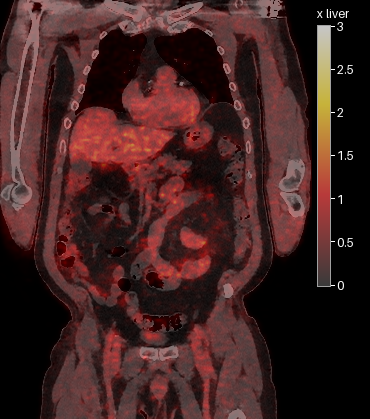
18F-FDG PET/CT, coronal reformat; PET fused with CT.
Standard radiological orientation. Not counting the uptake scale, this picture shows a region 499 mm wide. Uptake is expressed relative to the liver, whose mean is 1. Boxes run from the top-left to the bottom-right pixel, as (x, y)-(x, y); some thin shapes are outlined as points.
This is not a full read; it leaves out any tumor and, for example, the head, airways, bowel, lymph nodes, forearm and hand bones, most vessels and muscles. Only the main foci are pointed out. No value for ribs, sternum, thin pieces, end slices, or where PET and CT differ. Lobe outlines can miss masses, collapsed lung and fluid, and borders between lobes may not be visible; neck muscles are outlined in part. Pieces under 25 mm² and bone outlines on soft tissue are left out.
The plane lies in the middle of the trunk.
On this slice:
Urinary bladder: (140, 330)-(167, 344); peak uptake 1.2 times the liver's mean
Gallbladder: (70, 153)-(90, 173); mean uptake 0.5 times the liver's
Liver: (68, 106)-(174, 160); here 1.0 times the whole liver's mean
Right middle lobe: (76, 76)-(128, 110); mean uptake 0.1 times the liver's
Left upper lobe: (154, 28)-(232, 102); mean uptake 0.1 times the liver's
Right upper lobe: (88, 29)-(145, 79); mean uptake 0.1 times the liver's
Pancreas: outline (165, 153) (176, 156) (178, 160) (190, 160) (190, 170) (184, 170) (179, 174) (176, 170) (165, 167) (162, 163) (157, 163) (153, 172) (147, 173) (148, 175) (153, 175) (147, 178) (139, 187) (132, 189) (130, 183) (136, 171) (144, 170) (147, 164) (151, 164) (152, 161); mean uptake 0.5 times the liver's
Stomach: (183, 120)-(213, 147); mean uptake 0.7 times the liver's
Myocardium: (162, 86)-(199, 124); mean uptake 0.7 times the liver's
Right atrium: (121, 79)-(142, 117); mean uptake 0.6 times the liver's
Left ventricle: (171, 91)-(195, 118); mean uptake 0.9 times the liver's
Right ventricle: (136, 76)-(174, 128); mean uptake 0.8 times the liver's
Left external iliac or femoral artery: (194, 324)-(203, 338)
Left femoral artery: (205, 350)-(210, 364)
Right external iliac or femoral artery: (103, 329)-(112, 369)
Left external iliac or femoral vein: (190, 331)-(203, 362); mean uptake 0.8 times the liver's
Right external iliac or femoral vein: (110, 335)-(120, 365); mean uptake 0.8 times the liver's
Portal and splenic vein: (148, 171)-(165, 175) and (115, 143)-(120, 144)
Pulmonary artery: (155, 65)-(175, 79); mean uptake 0.6 times the liver's
Left iliopsoas: (204, 291)-(228, 357); mean uptake 0.4 times the liver's
Right iliopsoas: (87, 323)-(98, 350)
Left pubic bone: (159, 345)-(178, 362); mean uptake 0.3 times the liver's
Left ilium: (224, 283)-(232, 298)
Right pubic bone: (138, 345)-(157, 360); mean uptake 0.4 times the liver's
Left clavicle: (163, 0)-(203, 24); mean uptake 0.4 times the liver's
Right clavicle: (103, 0)-(144, 20); mean uptake 0.3 times the liver's
Left femur: (227, 406)-(246, 418); mean uptake 0.2 times the liver's
Left humerus: (278, 156)-(304, 190) and (271, 0)-(277, 17); mean uptake 0.2 times the liver's
Right humerus: outline (26, 0) (45, 0) (45, 2) (35, 2) (31, 6) (31, 10) (34, 11) (39, 20) (36, 60) (34, 61) (33, 74) (31, 75) (22, 135) (20, 136) (20, 147) (17, 154) (17, 164) (20, 168) (23, 182) (29, 186) (31, 194) (25, 202) (19, 202) (14, 200) (11, 189) (13, 180) (10, 129) (21, 55) (23, 54) (24, 41) (30, 27) (30, 13) (26, 7); mean uptake 0.3 times the liver's
Left scapula: (235, 0)-(242, 5)
Sternum: (138, 13)-(168, 30)
Right ribs: (119, 18)-(136, 32) and (99, 31)-(106, 38) and (92, 50)-(97, 58) and (83, 65)-(89, 75) and (77, 84)-(84, 93) and (70, 101)-(78, 109) and (63, 118)-(70, 128) and (60, 140)-(64, 152)
Left ribs: (169, 20)-(192, 32) and (204, 30)-(211, 35) and (216, 46)-(223, 54) and (223, 64)-(229, 73) and (229, 83)-(234, 90) and (233, 100)-(240, 109) and (243, 118)-(248, 128) and (246, 140)-(249, 153)